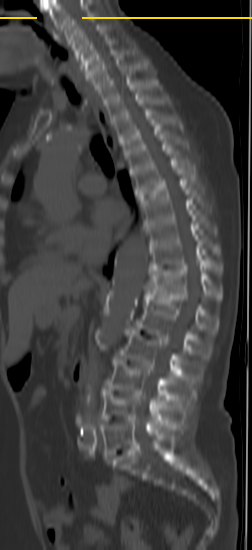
Sagittal CT along the spine; the yellow line, broken over the vertebra, marks the level of the next picture.
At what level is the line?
The line runs through the body of C2.
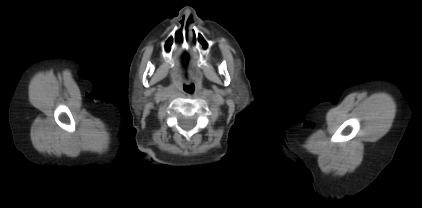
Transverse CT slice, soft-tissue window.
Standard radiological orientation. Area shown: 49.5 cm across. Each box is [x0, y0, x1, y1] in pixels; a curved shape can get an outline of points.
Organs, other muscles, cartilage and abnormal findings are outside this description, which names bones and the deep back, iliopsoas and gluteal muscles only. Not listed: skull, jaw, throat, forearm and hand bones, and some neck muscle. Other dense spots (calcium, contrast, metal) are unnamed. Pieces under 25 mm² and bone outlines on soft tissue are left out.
| Structure | Location |
|---|---|
| C2 vertebra | [168, 99, 210, 115] |
| part of C3 | outline 202,117 207,120 206,124 200,127 188,139 174,126 168,125 169,119 175,119 176,124 183,131 187,132 192,130 196,126 198,119 |
| left humerus | [332, 118, 359, 141] |
| right humerus | [54, 105, 74, 131] |